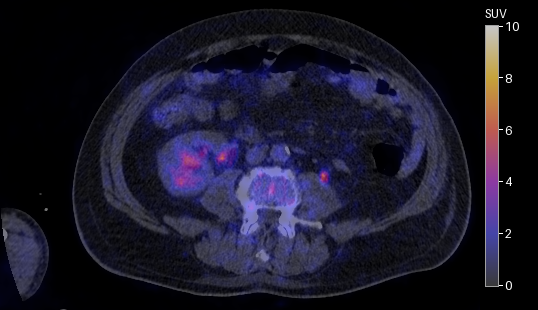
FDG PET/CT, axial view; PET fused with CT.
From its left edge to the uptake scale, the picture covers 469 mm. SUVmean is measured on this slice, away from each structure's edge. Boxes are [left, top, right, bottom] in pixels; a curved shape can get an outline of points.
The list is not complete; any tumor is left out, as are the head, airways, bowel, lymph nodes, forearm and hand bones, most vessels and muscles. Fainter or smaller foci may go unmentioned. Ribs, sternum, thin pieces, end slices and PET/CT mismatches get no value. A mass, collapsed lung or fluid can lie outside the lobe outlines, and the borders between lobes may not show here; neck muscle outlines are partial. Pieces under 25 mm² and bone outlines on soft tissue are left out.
Abdominal level.
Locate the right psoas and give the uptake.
At [201, 170, 237, 215]; SUVmean 0.9.
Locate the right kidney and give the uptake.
At [158, 130, 227, 195]; SUVmean 2.2.
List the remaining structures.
Inferior vena cava: [246, 147, 265, 163]; SUVmean 1.5
Right deep back muscles: [198, 230, 257, 272]; SUVmean 0.7
Aorta: [270, 144, 289, 162]; SUVmean 1.8
Left deep back muscles: [272, 232, 325, 275]; SUVmean 0.6
Vertebrae (parts of two levels): [238, 168, 321, 237] and [249, 223, 258, 231] and [278, 226, 286, 234] and [258, 251, 268, 259]; SUVmean 2.1
Left psoas: [300, 173, 336, 218]; SUVmean 1.0
Increased uptake in or close to the right kidney lies at [177, 178, 184, 184], [183, 154, 197, 167] and [218, 153, 225, 160]; highest among them: peak SUV 6.0 in this picture.
Further areas of uptake in the abdomen or pelvis: [321, 173, 327, 180]; peak SUV 5.8 in this picture.